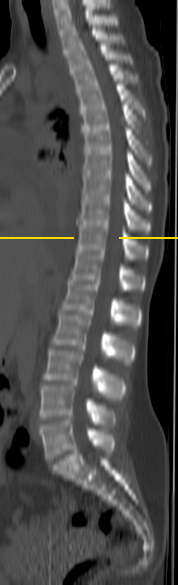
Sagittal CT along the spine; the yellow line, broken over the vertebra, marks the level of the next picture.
The line crosses the T11 vertebral body.
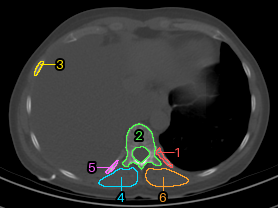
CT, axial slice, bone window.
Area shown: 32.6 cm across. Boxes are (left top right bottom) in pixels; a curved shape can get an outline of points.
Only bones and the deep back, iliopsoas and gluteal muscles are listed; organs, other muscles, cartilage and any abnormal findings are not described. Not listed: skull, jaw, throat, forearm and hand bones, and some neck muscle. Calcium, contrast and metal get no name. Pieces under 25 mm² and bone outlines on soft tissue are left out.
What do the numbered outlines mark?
1: left rib 11
2: T11
3: right rib 7
4: right paraspinal muscles
5: right rib 11
6: left paraspinal muscles
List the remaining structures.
Left rib 6: (214 31 224 40)
Left rib 7: (243 63 250 77)
Left rib 8: (251 96 255 111)
Left rib 9: (239 134 248 150)
Left rib 10: (198 169 216 176)
Right rib 6: (64 34 75 42)
Right rib 8: (27 97 30 114)
Right rib 9: (31 133 39 150)
Right rib 10: (60 170 77 179)